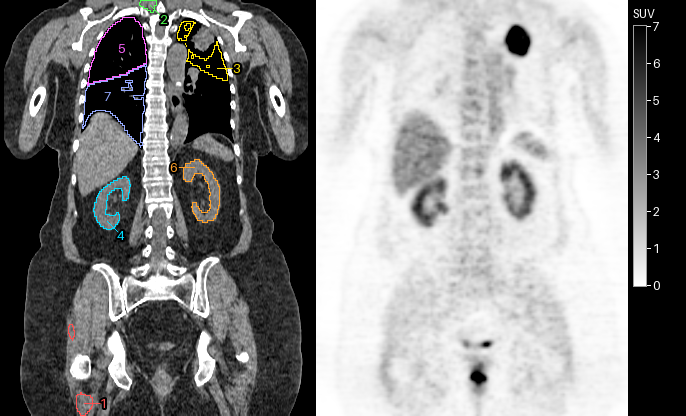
FDG PET/CT, coronal slice; left: CT; right: PET, darker meaning more uptake.
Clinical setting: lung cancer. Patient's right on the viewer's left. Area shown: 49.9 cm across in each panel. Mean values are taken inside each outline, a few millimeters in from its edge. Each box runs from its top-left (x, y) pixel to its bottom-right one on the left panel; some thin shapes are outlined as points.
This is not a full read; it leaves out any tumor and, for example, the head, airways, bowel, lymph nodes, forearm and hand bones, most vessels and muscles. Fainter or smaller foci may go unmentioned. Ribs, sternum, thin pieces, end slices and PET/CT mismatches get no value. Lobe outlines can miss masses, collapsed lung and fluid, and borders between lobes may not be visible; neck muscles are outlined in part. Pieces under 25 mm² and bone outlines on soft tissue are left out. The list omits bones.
The plane lies in the back part of the trunk.
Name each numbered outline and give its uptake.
1: right gluteus maximus, SUVmean about 1.0
2: right deep back muscles, SUVmean about 1.3
3: left upper lobe, SUVmean about 0.5, well below the liver
4: right kidney, SUVmean about 4.2, above the liver
5: right upper lobe, SUVmean about 0.6, well below the liver
6: left kidney, SUVmean about 4.2, above the liver
7: right lower lobe, SUVmean about 0.6, well below the liver
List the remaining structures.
Liver: (75, 112) to (137, 196); SUVmean about 3.0
Left lower lobe: (183, 71) to (231, 141) and (185, 62) to (191, 66); SUVmean about 0.6, well below the liver
Spleen: (192, 133) to (234, 160); SUVmean about 2.1, below the liver
Aorta: (166, 43) to (187, 89) and (169, 114) to (187, 147); SUVmean about 2.0, below the liver
Pulmonary artery: (190, 69) to (196, 81)
Left deep back muscles: (164, 0) to (180, 10); SUVmean about 1.1
Left gluteus maximus: (235, 302) to (252, 349) and (228, 367) to (253, 404); SUVmean about 1.1
Left gluteus medius: (208, 266) to (236, 334); SUVmean about 1.1
Right gluteus medius: (71, 270) to (106, 353); SUVmean about 1.1
Left psoas: (175, 201) to (187, 241); SUVmean about 1.2
Right psoas: (129, 199) to (142, 246); SUVmean about 1.1
Increased uptake in or close to the left kidney lies at (186, 165) to (201, 177), (203, 171) to (217, 200) and (207, 208) to (212, 213); highest among them: peak SUV 5.8 in this picture. On PET there is increased uptake at (97, 189) to (113, 224), (121, 182) to (126, 190) and (122, 204) to (125, 209), in or next to the right kidney (highest among them: peak SUV 6.3 in this picture).
A focus of increased uptake lies in the left lung field, in or next to the left upper lobe, at (188, 24) to (213, 55); peak over SUV 7, where the scale ends.
There is also increased uptake at (154, 365) to (169, 385) and (166, 341) to (173, 346) (brightest of these: peak over SUV 7, where the scale ends).